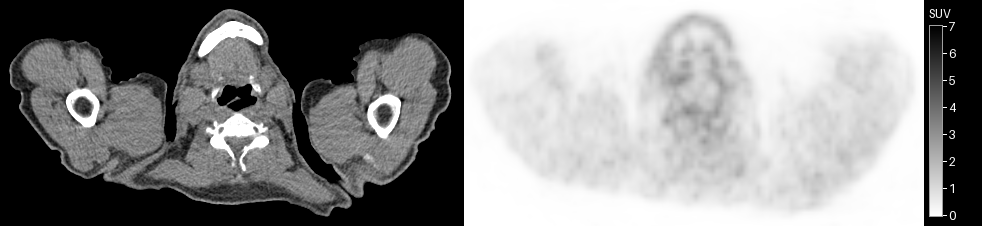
PET/CT with FDG, axial view; left: CT; right: PET, darker meaning more uptake.
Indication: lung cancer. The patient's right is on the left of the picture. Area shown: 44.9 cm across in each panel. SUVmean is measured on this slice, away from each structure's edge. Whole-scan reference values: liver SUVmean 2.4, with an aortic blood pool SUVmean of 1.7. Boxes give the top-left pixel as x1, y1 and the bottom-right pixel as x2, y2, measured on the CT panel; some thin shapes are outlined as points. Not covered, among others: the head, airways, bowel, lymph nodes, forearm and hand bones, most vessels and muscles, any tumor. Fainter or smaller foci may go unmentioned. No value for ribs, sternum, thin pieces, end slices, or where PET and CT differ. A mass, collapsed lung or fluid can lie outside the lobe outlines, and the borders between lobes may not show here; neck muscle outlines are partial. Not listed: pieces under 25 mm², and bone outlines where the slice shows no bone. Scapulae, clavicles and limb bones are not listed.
Level of the middle cervical spine.
Outlined structures:
- Left deep back muscles (part): x1=246 y1=154 x2=267 y2=174; SUVmean 1.5
- Right deep back muscles (part): x1=212 y1=161 x2=224 y2=173
- Cervical vertebra: outline 237,114 252,123 262,123 267,129 258,133 254,125 251,134 225,134 222,139 234,160 227,149 212,145 214,135 206,129 214,129 214,121 222,124 and x1=240 y1=137 x2=268 y2=169; SUVmean 2.3